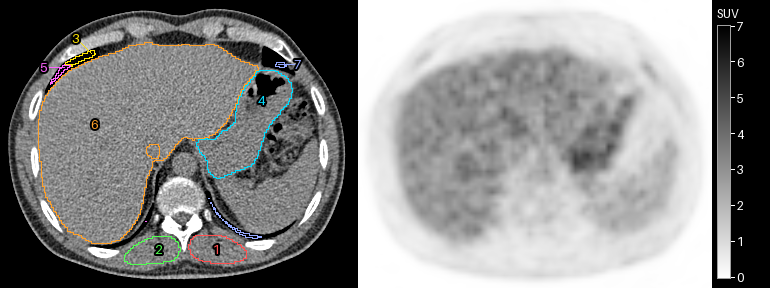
PET/CT with FDG, axial view; left: CT; right: PET, darker meaning more uptake.
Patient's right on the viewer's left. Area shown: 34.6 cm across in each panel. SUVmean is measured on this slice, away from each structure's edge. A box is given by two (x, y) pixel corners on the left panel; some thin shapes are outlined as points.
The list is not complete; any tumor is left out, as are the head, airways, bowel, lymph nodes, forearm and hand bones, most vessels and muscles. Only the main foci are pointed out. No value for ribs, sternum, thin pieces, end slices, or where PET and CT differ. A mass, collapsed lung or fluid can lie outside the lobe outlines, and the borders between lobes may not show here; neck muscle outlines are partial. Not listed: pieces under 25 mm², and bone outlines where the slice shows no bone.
Lower chest and upper abdomen.
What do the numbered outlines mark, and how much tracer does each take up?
1: left deep back muscles, SUVmean 0.7
2: right deep back muscles, SUVmean 0.7
3: right middle lobe
4: stomach, SUVmean 3.2; in or next to it: peak SUV 5.3 in this picture
5: right lower lobe
6: liver, SUVmean 3.0
7: left lower lobe
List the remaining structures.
Left upper lobe: (262, 48)-(283, 64)
Spleen: (216, 141)-(317, 232); SUVmean 2.1
Aorta: (172, 151)-(197, 175); SUVmean 2.3
Inferior vena cava: (147, 145)-(158, 157)
Vertebrae (parts of two levels): (164, 178)-(192, 186) and (187, 213)-(200, 224) and (162, 216)-(180, 226) and (164, 224)-(201, 249)
Right ribs: (67, 48)-(74, 57) and (30, 90)-(41, 118) and (31, 147)-(37, 175) and (41, 199)-(60, 229) and (88, 247)-(117, 257)
Left ribs: (275, 42)-(292, 60) and (312, 87)-(323, 112) and (321, 139)-(326, 166) and (301, 191)-(320, 223) and (245, 239)-(274, 249)